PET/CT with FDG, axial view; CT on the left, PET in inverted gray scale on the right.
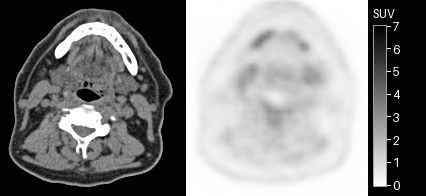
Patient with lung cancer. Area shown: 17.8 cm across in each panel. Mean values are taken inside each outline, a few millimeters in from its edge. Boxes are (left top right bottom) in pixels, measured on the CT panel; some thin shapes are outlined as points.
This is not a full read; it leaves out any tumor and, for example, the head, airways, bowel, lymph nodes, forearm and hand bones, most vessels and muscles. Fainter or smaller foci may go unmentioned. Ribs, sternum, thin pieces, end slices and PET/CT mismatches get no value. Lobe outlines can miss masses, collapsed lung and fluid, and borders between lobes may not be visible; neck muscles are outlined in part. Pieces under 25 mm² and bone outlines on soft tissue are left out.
Level of the middle cervical spine.
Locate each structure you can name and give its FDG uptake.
Cervical vertebra: outline 64,109 97,112 99,123 108,125 106,134 95,135 88,141 86,157 83,157 82,149 77,151 78,141 72,133 60,128 61,118 71,114; SUVmean 1.8
Focal uptake at the level of the middle of the neck, over 4 cm in front of the spine, near the midline, at (67 32 84 46): peak SUV 3.7 in this picture. There is a focus of increased uptake at the level of the middle of the neck, right of the midline, in front of the spine (peak SUV 3.0 in this picture), at (64 67 68 73). There is a focus of increased uptake at the level of the middle of the neck, left of the midline, in front of the spine (peak SUV 2.8 in this picture), at (119 76 125 82).